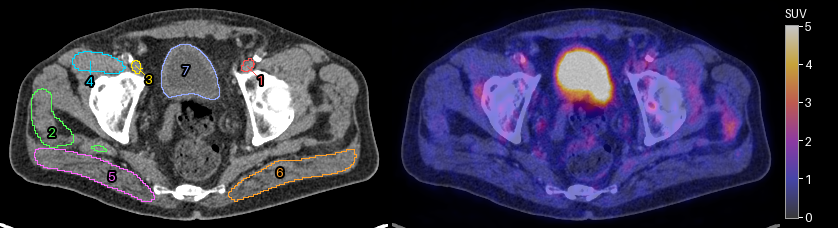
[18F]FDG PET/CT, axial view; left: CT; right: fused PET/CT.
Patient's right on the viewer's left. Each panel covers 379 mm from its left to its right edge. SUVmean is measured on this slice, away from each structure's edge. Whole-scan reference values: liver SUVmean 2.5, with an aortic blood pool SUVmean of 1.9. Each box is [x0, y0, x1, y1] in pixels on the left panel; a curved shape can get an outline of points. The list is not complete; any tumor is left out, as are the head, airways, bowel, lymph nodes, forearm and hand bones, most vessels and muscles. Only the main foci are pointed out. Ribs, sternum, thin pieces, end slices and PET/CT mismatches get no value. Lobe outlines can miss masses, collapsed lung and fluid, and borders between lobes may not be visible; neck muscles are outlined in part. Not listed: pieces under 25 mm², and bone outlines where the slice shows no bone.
The slice passes through the pelvis.
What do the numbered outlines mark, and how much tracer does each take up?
1: left external iliac or femoral vein
2: right gluteus medius, SUVmean 0.9
3: right external iliac or femoral vein
4: right iliopsoas, SUVmean 0.9
5: right gluteus maximus, SUVmean 0.8
6: left gluteus maximus, SUVmean 0.8
7: urinary bladder, peak above SUV 5, the top of the scale
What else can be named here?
Left external iliac or femoral artery: [254, 49, 265, 60]
Right external iliac or femoral artery: [121, 52, 131, 62]
Left gluteus medius: [303, 118, 340, 150] and [280, 148, 287, 151]; SUVmean 0.9
Left gluteus minimus: outline 320,95 322,102 310,124 283,144 283,138 292,126 311,108
Right gluteus minimus: [63, 92, 100, 133]; SUVmean 0.9
Left iliopsoas: [261, 49, 311, 74]; SUVmean 1.1
Left ilium and acetabulum: [235, 71, 293, 145]; SUVmean 1.2
Right ilium and acetabulum: [89, 72, 148, 142]; SUVmean 1.2
Sacrum: [154, 185, 223, 201]
Left femur: [267, 88, 290, 109]